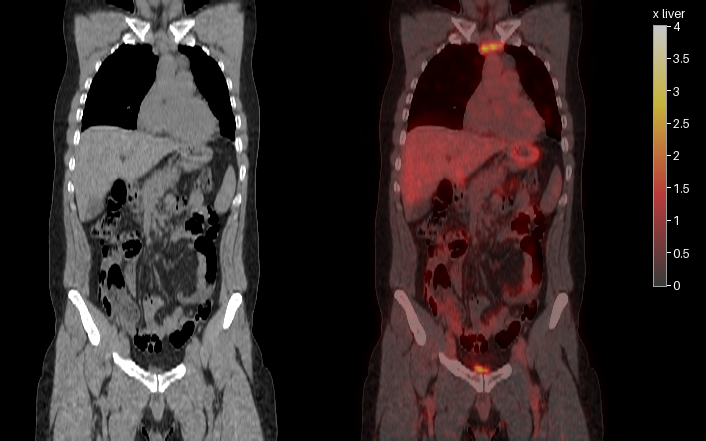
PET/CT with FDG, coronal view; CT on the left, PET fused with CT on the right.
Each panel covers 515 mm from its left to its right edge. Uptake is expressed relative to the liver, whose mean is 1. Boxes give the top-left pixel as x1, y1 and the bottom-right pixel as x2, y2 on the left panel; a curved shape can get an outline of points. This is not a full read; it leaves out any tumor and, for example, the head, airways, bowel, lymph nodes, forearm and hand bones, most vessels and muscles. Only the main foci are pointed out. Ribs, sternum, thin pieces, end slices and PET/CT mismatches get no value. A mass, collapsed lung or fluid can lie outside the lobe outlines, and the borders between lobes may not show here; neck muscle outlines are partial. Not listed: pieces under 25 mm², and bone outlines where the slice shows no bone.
The plane lies in the front part of the trunk.
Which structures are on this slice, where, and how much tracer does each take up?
Structures:
Urinary bladder: x1=149 y1=366 x2=161 y2=371
Gallbladder: x1=86 y1=197 x2=103 y2=218; mean uptake 0.4 times the liver's
Liver: x1=74 y1=125 x2=186 y2=221; mean uptake on this slice 1.0 times the whole liver's mean
Right middle lobe: x1=82 y1=91 x2=145 y2=127; mean uptake 0.3 times the liver's
Left upper lobe: outline 179,47 200,47 205,55 210,56 213,62 219,66 227,84 227,96 230,100 230,108 235,122 233,137 225,137 225,134 221,133 219,119 212,112 210,103 201,93 195,80 190,56 186,52 181,52; mean uptake 0.3 times the liver's
Right upper lobe: x1=89 y1=44 x2=156 y2=93; mean uptake 0.2 times the liver's
Pancreas: outline 164,166 177,166 180,172 178,180 175,181 172,187 168,187 161,196 155,196 154,199 150,199 144,209 140,210 140,221 137,221 138,213 135,200 138,199 138,191 141,190 147,178 150,178 159,169 163,169; mean uptake 0.6 times the liver's
Spleen: x1=214 y1=166 x2=235 y2=212; mean uptake 0.4 times the liver's
Stomach: x1=180 y1=144 x2=211 y2=171; mean uptake 1.0 times the liver's
Myocardium: outline 183,97 194,97 195,100 202,100 203,103 206,103 215,119 212,137 209,140 205,140 204,143 190,143 189,140 175,137 175,134 169,130 168,109 171,109 177,127 180,128 183,134 186,134 187,138 204,138 205,134 208,133 210,119 206,109 202,108 201,105 183,105 181,102; mean uptake 0.7 times the liver's
Right atrium: x1=137 y1=84 x2=164 y2=130; mean uptake 0.6 times the liver's
Left ventricle: x1=172 y1=100 x2=209 y2=137; mean uptake 0.6 times the liver's
Right ventricle: x1=158 y1=109 x2=169 y2=133
Aorta: x1=157 y1=56 x2=177 y2=102; mean uptake 0.7 times the liver's
Left external iliac or femoral artery: x1=192 y1=338 x2=199 y2=349
Right external iliac artery: x1=119 y1=332 x2=123 y2=340
Left external iliac or femoral vein: x1=186 y1=344 x2=200 y2=368; mean uptake 0.7 times the liver's
Right external iliac or femoral vein: x1=120 y1=338 x2=129 y2=356
Main pulmonary artery: x1=176 y1=72 x2=192 y2=96; mean uptake 0.7 times the liver's
Right gluteus medius: x1=67 y1=319 x2=70 y2=324
Left gluteus minimus: x1=232 y1=313 x2=240 y2=324
Right gluteus minimus: x1=72 y1=307 x2=83 y2=343; mean uptake 0.3 times the liver's
Left iliopsoas: x1=201 y1=307 x2=232 y2=387; mean uptake 0.2 times the liver's
Right iliopsoas: x1=89 y1=307 x2=119 y2=359 and x1=85 y1=369 x2=103 y2=393; mean uptake 0.3 times the liver's
Left pubic bone: x1=158 y1=366 x2=184 y2=390; mean uptake 0.4 times the liver's
Left ilium: x1=224 y1=294 x2=240 y2=327; mean uptake 0.4 times the liver's
Right ilium: outline 70,291 77,291 81,297 85,309 98,332 98,343 91,343 89,340 80,310 70,299; mean uptake 0.5 times the liver's
Right pubic bone: outline 113,353 117,353 120,360 129,360 130,363 134,363 141,372 149,372 150,375 155,375 156,390 150,390 146,384 140,381 139,377 134,377 133,374 128,374 127,371 124,371 118,362 114,362; mean uptake 0.5 times the liver's
Left clavicle: x1=171 y1=22 x2=193 y2=43; mean uptake 0.4 times the liver's
Right clavicle: x1=127 y1=19 x2=148 y2=40; mean uptake 0.5 times the liver's
Right ribs: x1=111 y1=44 x2=117 y2=52 and x1=96 y1=63 x2=100 y2=71 and x1=85 y1=78 x2=90 y2=90 and x1=80 y1=94 x2=85 y2=102 and x1=77 y1=109 x2=82 y2=121 and x1=74 y1=131 x2=79 y2=143 and x1=70 y1=156 x2=74 y2=168 and x1=68 y1=181 x2=72 y2=190
Left ribs: x1=203 y1=47 x2=208 y2=55 and x1=219 y1=63 x2=223 y2=71 and x1=227 y1=78 x2=231 y2=90 and x1=231 y1=97 x2=235 y2=108 and x1=236 y1=116 x2=240 y2=127 and x1=236 y1=138 x2=241 y2=149 and x1=240 y1=166 x2=244 y2=177 and x1=234 y1=194 x2=240 y2=202
Focal uptake in the chest, near the midline, at x1=154 y1=41 x2=177 y2=52: peak uptake 2.8 times the liver's mean.